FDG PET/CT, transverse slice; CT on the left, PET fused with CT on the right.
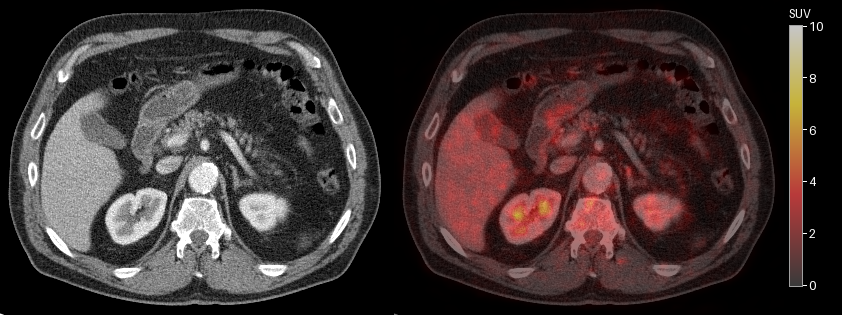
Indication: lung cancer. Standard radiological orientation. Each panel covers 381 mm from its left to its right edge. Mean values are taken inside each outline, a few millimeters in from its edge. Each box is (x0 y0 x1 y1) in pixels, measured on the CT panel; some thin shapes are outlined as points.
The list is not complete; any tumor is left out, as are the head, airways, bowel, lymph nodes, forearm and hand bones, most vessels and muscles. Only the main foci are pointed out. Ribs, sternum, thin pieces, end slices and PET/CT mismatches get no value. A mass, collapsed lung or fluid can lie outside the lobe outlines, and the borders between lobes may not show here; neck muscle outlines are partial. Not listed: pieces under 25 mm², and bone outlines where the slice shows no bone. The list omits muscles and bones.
The slice passes through the abdomen.
On this slice:
Left adrenal gland: (232 166 248 189)
Gallbladder: (81 113 126 148); SUVmean 2.1, similar to the liver
Left kidney: (239 195 286 229); SUVmean 2.9, above the liver
Right kidney: (105 189 166 245); SUVmean 3.3, above the liver
Liver: (41 87 126 251); SUVmean 2.2
Pancreas: outline 193,109 201,113 209,110 224,121 227,115 231,115 239,129 263,138 253,143 252,148 264,150 266,161 269,164 274,162 283,173 281,177 288,178 282,181 281,177 267,174 261,159 245,151 235,130 226,123 221,125 214,118 205,121 203,126 196,126 189,134 175,131 179,122; SUVmean 1.4, below the liver
Spleen: (298 233 311 249)
Stomach: (139 59 241 123); SUVmean 1.4, below the liver
Aorta: (189 166 217 192); SUVmean 2.0, similar to the liver
Inferior vena cava: (156 156 181 174); SUVmean 1.8, below the liver
Portal and splenic vein: outline 222,132 228,133 237,142 238,148 257,177 253,177 242,168 232,150 225,143 and (164 133 188 148)
On PET there is increased uptake at (117 205 131 221), (122 226 131 233) and (143 199 156 215), in or next to the right kidney (brightest of these: peak SUV 6.9 in this picture).